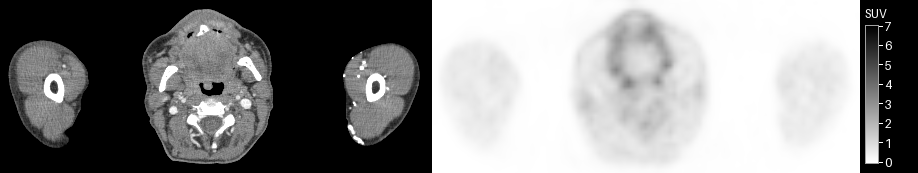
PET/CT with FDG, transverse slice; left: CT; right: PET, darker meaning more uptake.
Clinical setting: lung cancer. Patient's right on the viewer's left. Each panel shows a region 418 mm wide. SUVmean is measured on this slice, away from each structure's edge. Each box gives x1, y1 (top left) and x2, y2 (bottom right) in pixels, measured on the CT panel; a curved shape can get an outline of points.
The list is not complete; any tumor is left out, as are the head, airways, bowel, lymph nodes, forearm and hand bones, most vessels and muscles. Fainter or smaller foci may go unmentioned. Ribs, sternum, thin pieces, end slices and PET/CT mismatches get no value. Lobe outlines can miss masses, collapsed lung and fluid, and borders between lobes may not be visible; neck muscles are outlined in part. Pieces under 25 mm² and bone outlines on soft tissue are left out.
Level of the upper cervical spine.
| Structure | Location | Uptake |
|---|---|---|
| left humerus | x1=366 y1=73 x2=386 y2=102 | mean SUV 0.5 |
| right humerus | x1=44 y1=74 x2=64 y2=102 | mean SUV 0.5 |
| cervical vertebrae (parts of two levels) | x1=187 y1=101 x2=229 y2=123 and x1=225 y1=114 x2=233 y2=123 and x1=219 y1=123 x2=230 y2=131 | - |
A focus of increased uptake lies at the level of the upper neck, right of the midline, in front of the spine, at x1=190 y1=77 x2=202 y2=88; SUV up to 3.5 here. A focus of increased uptake lies at the level of the upper neck, over 4 cm in front of the spine, near the midline, at x1=209 y1=24 x2=230 y2=46; SUV up to 3.2 here. There is a focus of increased uptake at the level of the upper neck, left of the midline, in front of the spine (SUV up to 3.2 here), at x1=230 y1=58 x2=238 y2=68. A focus of increased uptake lies at the level of the upper neck, right of the midline, in front of the spine, at x1=179 y1=64 x2=188 y2=74; SUV up to 3.2 here. Focal uptake at the level of the upper neck, left of the midline, in front of the spine, at x1=222 y1=77 x2=228 y2=84: SUV up to 3.0 here. There is a focus of increased uptake at the level of the upper neck, over 4 cm in front of the spine (SUV up to 2.9 here), at x1=182 y1=33 x2=190 y2=50.